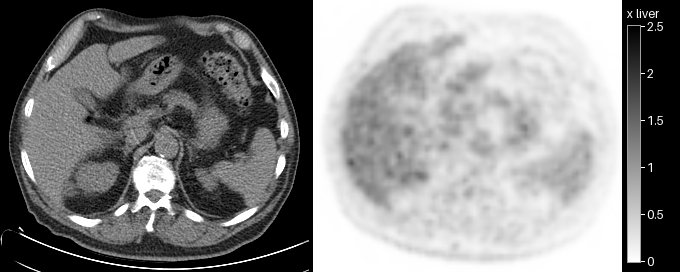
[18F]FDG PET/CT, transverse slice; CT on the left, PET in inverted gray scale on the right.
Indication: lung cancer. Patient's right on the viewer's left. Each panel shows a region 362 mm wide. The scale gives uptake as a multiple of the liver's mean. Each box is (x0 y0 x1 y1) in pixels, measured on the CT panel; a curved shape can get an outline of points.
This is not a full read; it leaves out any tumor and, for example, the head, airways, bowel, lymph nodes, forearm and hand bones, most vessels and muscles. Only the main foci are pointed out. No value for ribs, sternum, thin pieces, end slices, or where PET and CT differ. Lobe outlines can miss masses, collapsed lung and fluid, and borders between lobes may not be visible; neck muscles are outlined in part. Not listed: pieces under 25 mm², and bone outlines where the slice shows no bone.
Abdomen.
On this slice:
- Left adrenal: (189 146 193 158)
- Right adrenal: (117 145 134 155)
- Gallbladder: (73 88 95 109)
- Left kidney: (196 169 216 190)
- Right kidney: (75 161 118 192); about 1.0 x liver
- Liver: outline 141,36 161,36 164,41 121,62 109,62 109,66 116,72 120,73 122,68 127,72 125,81 107,98 100,98 85,87 76,87 72,91 72,95 88,113 85,121 97,128 101,136 110,132 127,131 104,144 103,148 87,154 72,168 62,201 57,203 41,189 27,153 28,124 40,88 87,47 104,44 108,49 116,42 and (132 124 149 131); mean uptake on this slice 1.0 times the whole liver's mean
- Pancreas: (163 90 196 112); about 0.7 x liver
- Spleen: (212 128 276 204); about 0.7 x liver
- Stomach with its contents: (131 54 184 94) and (196 95 227 148); about 0.8 x liver
- Aorta: (154 134 177 158); about 0.8 x liver
- IVC: (124 129 147 145); about 0.8 x liver
- Portal or splenic vein: (123 114 147 126)
- Left paraspinal muscles: (156 213 214 243); about 0.4 x liver
- Right paraspinal muscles: (97 212 146 240); about 0.4 x liver
- Vertebrae (parts of two levels): (131 163 173 214) and (147 215 153 230)
- Right ribs: (25 99 32 116) and (22 151 33 179) and (113 205 127 215) and (70 216 100 226)
- Left ribs: (264 79 279 97) and (281 121 287 137) and (276 156 284 176) and (224 209 255 225) and (186 211 202 221)